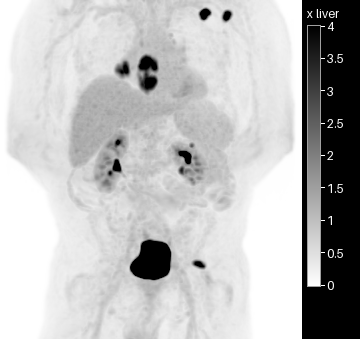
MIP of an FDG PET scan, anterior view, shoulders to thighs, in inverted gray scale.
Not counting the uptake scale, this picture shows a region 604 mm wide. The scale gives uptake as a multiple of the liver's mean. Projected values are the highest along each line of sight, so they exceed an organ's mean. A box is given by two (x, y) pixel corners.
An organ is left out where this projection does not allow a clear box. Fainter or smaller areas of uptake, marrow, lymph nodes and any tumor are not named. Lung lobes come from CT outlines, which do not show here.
Heart, (135, 58)-(209, 108), peak uptake 2.3 times the liver's mean. The liver is at (66, 76)-(190, 176), projected value about 1.2 x the liver's mean. Spleen, (169, 95)-(234, 158), projected value about 0.9 x the liver's mean. Right kidney (90, 128)-(129, 197): peak above 4 times the liver's mean, the top of the scale. Left kidney, (167, 142)-(210, 189), peak above 4 times the liver's mean, the top of the scale. The urinary bladder is at (128, 242)-(171, 282), peak above 4 times the liver's mean, the top of the scale.
There is a focus of increased uptake in the lower neck or upper chest, left of the midline (peak above 4 times the liver's mean, the top of the scale), at (198, 7)-(211, 21). A focus of increased uptake lies at the level of the lower neck or upper chest, 15 cm left of the midline, at (221, 8)-(233, 23); peak above 4 times the liver's mean, the top of the scale. Increased uptake in the chest, near the midline covers (135, 53)-(159, 95) (peak above 4 times the liver's mean, the top of the scale). Focal uptake over the left gluteus medius, at (191, 260)-(205, 269): peak above 4 times the liver's mean, the top of the scale. A focus of increased uptake lies in the right lung field, in or next to the right upper lobe, at (113, 59)-(130, 78); peak above 4 times the liver's mean, the top of the scale.
Further areas of uptake project over the abdomen or pelvis at (140, 239)-(169, 248); peak above 4 times the liver's mean, the top of the scale.